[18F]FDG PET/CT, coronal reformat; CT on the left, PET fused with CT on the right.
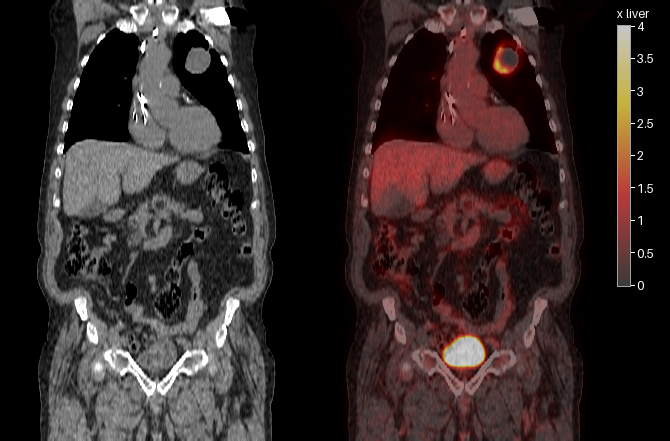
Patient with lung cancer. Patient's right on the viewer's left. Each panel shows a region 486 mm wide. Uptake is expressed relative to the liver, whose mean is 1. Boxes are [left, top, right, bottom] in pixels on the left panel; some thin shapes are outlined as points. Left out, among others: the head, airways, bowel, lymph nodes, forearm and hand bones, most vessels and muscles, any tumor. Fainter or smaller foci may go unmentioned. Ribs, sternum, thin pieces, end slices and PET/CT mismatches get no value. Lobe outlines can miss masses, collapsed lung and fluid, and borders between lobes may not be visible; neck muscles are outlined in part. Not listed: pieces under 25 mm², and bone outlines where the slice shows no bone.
The plane lies in the middle of the trunk.
| Structure | Location | Uptake |
|---|---|---|
| bladder | [137, 338, 176, 371] | peak above the display maximum of 4 x liver |
| gallbladder | [78, 197, 106, 218] | about 0.3 x liver |
| liver | [62, 141, 177, 215] | here 0.9 times the whole liver's mean |
| lower lobe of the left lung | [224, 122, 244, 140] | - |
| lower lobe of the right lung | outline 88,131 120,131 121,134 128,134 128,137 127,140 101,140 100,137 82,137 81,140 75,140 74,143 70,143 64,149 65,141 71,141 72,138 77,138 78,134 87,134 | - |
| middle lobe of the right lung | [65, 91, 131, 140] | about 0.2 x liver |
| upper lobe of the left lung | outline 188,31 197,31 204,40 194,40 187,47 184,53 184,71 188,75 198,75 199,78 200,75 204,75 211,68 211,56 214,53 217,53 219,62 225,69 230,90 236,103 238,121 235,124 229,124 223,133 218,116 212,112 211,108 204,105 191,90 185,87 177,72 174,71 174,41 178,34 187,34 and [219, 138, 247, 152] | about 0.2 x liver |
| upper lobe of the right lung | [75, 31, 137, 96] | about 0.2 x liver |
| pancreas | outline 155,194 159,194 160,197 168,197 169,200 174,200 175,203 184,203 184,209 181,212 169,212 167,215 162,209 163,200 159,199 155,203 155,209 151,209 149,205 148,212 141,213 140,224 137,227 127,224 129,216 137,212 138,206 144,203 145,200 151,200 and [129, 231, 140, 243] | about 0.6 x liver |
| stomach with its contents | [176, 163, 203, 184] | about 0.7 x liver |
| heart muscle | outline 180,106 206,106 207,109 210,109 214,118 217,119 217,124 221,131 219,143 216,143 211,149 207,149 206,152 178,152 177,149 174,149 168,143 167,131 170,131 177,144 184,144 185,147 202,147 203,144 209,144 212,138 215,137 213,125 203,112 186,112 183,115 182,112 179,112 | about 0.4 x liver |
| right atrium | [128, 100, 163, 146] | about 0.7 x liver |
| left ventricle | [166, 109, 214, 146] | about 0.7 x liver |
| aorta | [141, 44, 172, 118] | about 0.7 x liver |
| left iliac artery | [179, 338, 186, 343] | - |
| right iliac artery | [116, 322, 124, 331] | - |
| left iliac or femoral vein | [182, 341, 190, 349] | - |
| right iliac or femoral vein | [120, 338, 126, 346] | - |
| portal or splenic vein | [141, 213, 153, 221] and [155, 210, 166, 215] and [119, 169, 125, 171] | - |
| pulmonary artery | [162, 75, 178, 96] | about 0.7 x liver |
| left gluteus minimus | [231, 332, 236, 343] and [234, 313, 238, 321] | - |
| left iliopsoas muscle | [193, 307, 226, 362] and [216, 366, 231, 393] | about 0.2 x liver |
| right iliopsoas muscle | [89, 316, 118, 349] and [80, 369, 94, 399] | about 0.3 x liver |
| left acetabulum and pubis | outline 188,350 189,353 191,350 203,350 207,357 204,365 201,368 197,368 192,374 187,374 186,371 179,371 165,393 158,393 157,385 159,382 163,381 163,378 169,374 | about 0.4 x liver |
| left iliac bone | outline 229,297 232,297 233,300 238,300 238,306 228,324 225,325 225,340 218,346 216,335 219,328 225,324 226,303 | about 0.4 x liver |
| right acetabulum and pubis | outline 106,350 124,350 125,353 129,353 130,359 149,378 149,381 153,382 153,393 147,396 146,391 141,387 138,378 132,371 125,371 124,374 114,371 108,360 105,359 104,353 | about 0.5 x liver |
| right iliac bone | [75, 297, 86, 321] and [86, 322, 97, 343] | about 0.5 x liver |
| left clavicle | [163, 6, 177, 24] | about 0.4 x liver |
| right clavicle | [131, 6, 147, 24] | about 0.6 x liver |
| right femur | [94, 363, 102, 374] | - |
| right ribs | [116, 22, 126, 30] and [97, 34, 104, 43] and [81, 56, 88, 65] and [74, 78, 78, 90] and [67, 100, 72, 108] and [63, 122, 67, 133] and [57, 144, 63, 152] and [56, 169, 59, 177] and [53, 194, 58, 205] | - |
| left ribs | [186, 22, 193, 30] and [206, 34, 211, 43] and [220, 56, 227, 65] and [228, 75, 233, 87] and [237, 100, 241, 108] and [241, 122, 247, 130] and [248, 141, 253, 152] and [252, 169, 255, 180] | - |
Focal uptake in the left lung field, in or next to the upper lobe of the left lung, at [185, 44, 202, 74]: up to 3.1 x liver.